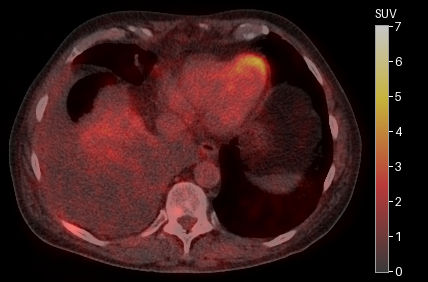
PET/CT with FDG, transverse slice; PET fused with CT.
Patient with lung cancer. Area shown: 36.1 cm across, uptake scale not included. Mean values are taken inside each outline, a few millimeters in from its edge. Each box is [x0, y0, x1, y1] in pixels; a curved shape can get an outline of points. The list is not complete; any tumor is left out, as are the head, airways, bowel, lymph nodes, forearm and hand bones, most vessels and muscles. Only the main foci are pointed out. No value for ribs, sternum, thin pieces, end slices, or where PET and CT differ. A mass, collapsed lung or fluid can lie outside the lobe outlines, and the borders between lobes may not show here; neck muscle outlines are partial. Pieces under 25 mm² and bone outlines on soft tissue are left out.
Lower chest and upper abdomen.
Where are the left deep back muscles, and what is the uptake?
At [193, 237, 247, 261]; SUVmean 1.0.
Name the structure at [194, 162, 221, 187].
Aorta, SUVmean 1.3, below the liver.
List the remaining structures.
Liver: [80, 92, 129, 148]; SUVmean 2.1
Right ribs: [67, 38, 87, 61] and [36, 95, 47, 121] and [31, 154, 39, 181] and [141, 211, 166, 235] and [65, 223, 107, 245]
Spleen: [264, 175, 290, 187]
Vertebrae (parts of two levels): [165, 182, 210, 228] and outline 164,228 178,229 185,234 189,234 194,229 210,228 210,230 194,236 190,240 187,251 185,251 184,242
Left ventricle: [228, 60, 261, 104]; SUVmean 2.4, similar to the liver
Right ventricle: [174, 59, 230, 113]; SUVmean 1.8, similar to the liver
Left lower lobe: outline 301,69 307,69 317,80 326,106 332,153 320,194 304,219 277,235 241,235 222,222 213,204 222,188 219,155 224,146 238,139 244,176 262,191 276,194 292,191 299,183 303,183 300,185 306,192 324,156 321,115 314,108 310,92 288,79 288,75; SUVmean 0.4, well below the liver
Stomach: [253, 126, 266, 145]
Inferior vena cava: [156, 114, 184, 136]; SUVmean 1.6, below the liver
Right deep back muscles: [127, 237, 180, 259]; SUVmean 0.8
Right lower lobe: outline 96,46 133,64 140,72 141,81 134,84 106,65 74,61 and [68, 75, 109, 117]; SUVmean 0.3, well below the liver
Right atrium: [157, 86, 189, 119]; SUVmean 1.6, below the liver
Left ribs: [305, 59, 323, 84] and [330, 117, 337, 138] and [324, 166, 333, 191] and [210, 214, 216, 226] and [264, 231, 293, 245]
Left upper lobe: [261, 34, 306, 84]; SUVmean 0.2, well below the liver
Myocardium: [205, 54, 267, 133]; SUVmean 1.7, below the liver
Right middle lobe: [98, 45, 153, 71]